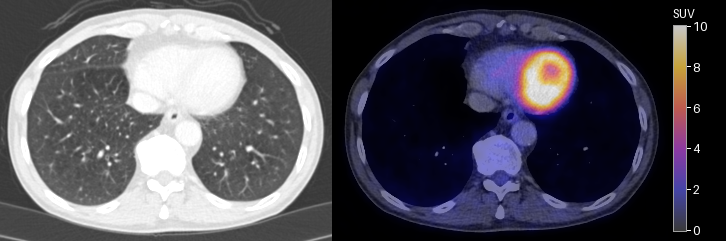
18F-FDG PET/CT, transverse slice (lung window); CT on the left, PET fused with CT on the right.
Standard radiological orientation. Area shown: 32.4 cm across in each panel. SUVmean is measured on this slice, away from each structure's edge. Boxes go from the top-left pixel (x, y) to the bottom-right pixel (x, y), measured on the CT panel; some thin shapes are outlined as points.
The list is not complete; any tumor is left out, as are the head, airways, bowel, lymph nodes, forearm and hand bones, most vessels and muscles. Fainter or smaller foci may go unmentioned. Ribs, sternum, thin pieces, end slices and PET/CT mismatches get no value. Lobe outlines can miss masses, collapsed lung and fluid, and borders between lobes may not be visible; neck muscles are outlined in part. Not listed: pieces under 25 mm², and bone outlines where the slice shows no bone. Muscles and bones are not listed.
Chest.
[{"structure": "left lower lobe", "location": "(192, 62) to (303, 201)", "uptake": "SUVmean 0.4"}, {"structure": "right lower lobe", "location": "(27, 65) to (163, 205)", "uptake": "SUVmean 0.4"}, {"structure": "right middle lobe", "location": "(41, 34) to (129, 75)", "uptake": "SUVmean 0.4"}, {"structure": "left upper lobe", "location": "(229, 42) to (271, 76)"}, {"structure": "myocardium", "location": "outline (212, 46) (231, 49) (239, 57) (242, 85) (234, 101) (225, 108) (200, 112) (184, 104) (176, 91) (193, 60)", "uptake": "SUVmean 6.7"}, {"structure": "right atrium", "location": "(135, 68) to (159, 92)"}, {"structure": "left ventricle", "location": "(193, 53) to (234, 99)", "uptake": "SUVmean 8.2"}, {"structure": "right ventricle", "location": "(140, 45) to (209, 90)", "uptake": "SUVmean 2.2"}, {"structure": "aorta", "location": "(175, 120) to (200, 145)", "uptake": "SUVmean 1.5"}, {"structure": "inferior vena cava", "location": "(132, 93) to (159, 112)", "uptake": "SUVmean 0.7"}]